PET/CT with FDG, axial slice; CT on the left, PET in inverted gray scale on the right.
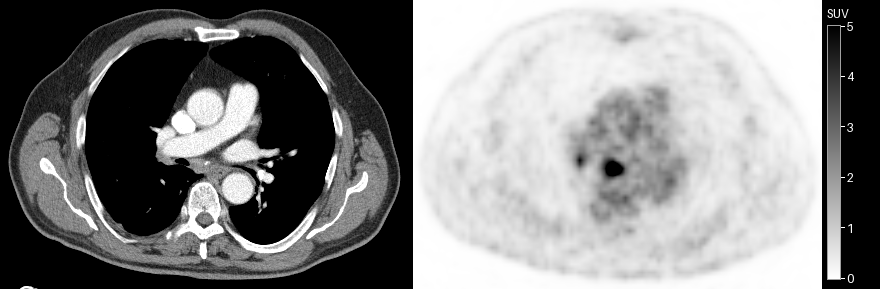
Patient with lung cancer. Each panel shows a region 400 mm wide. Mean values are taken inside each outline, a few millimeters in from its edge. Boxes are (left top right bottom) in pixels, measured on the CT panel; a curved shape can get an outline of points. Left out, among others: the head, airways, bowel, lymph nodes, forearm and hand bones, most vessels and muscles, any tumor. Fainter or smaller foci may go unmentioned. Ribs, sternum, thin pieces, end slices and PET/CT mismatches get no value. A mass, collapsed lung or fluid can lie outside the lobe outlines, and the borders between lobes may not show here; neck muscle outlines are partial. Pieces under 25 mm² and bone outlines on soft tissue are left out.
Chest.
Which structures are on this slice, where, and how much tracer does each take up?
[{"structure": "left lower lobe", "location": "(230 178 316 244)", "uptake": "SUVmean 0.7"}, {"structure": "right lower lobe", "location": "(107 163 196 234)", "uptake": "SUVmean 0.8"}, {"structure": "left upper lobe", "location": "(210 37 334 197)", "uptake": "SUVmean 0.5"}, {"structure": "right upper lobe", "location": "(86 40 206 207)", "uptake": "SUVmean 0.4"}, {"structure": "aorta", "location": "(187 91 222 125) and (221 172 252 204)", "uptake": "SUVmean 2.0"}, {"structure": "pulmonary artery", "location": "outline 233,85 249,85 257,92 256,105 239,131 203,153 191,156 163,153 166,141 216,125 223,116 227,92 and (264 174 271 180)", "uptake": "SUVmean 2.0"}, {"structure": "left deep back muscles", "location": "(209 237 243 259)", "uptake": "SUVmean 0.8"}, {"structure": "right deep back muscles", "location": "(161 234 197 256)", "uptake": "SUVmean 0.8"}, {"structure": "left scapula", "location": "outline 363,173 367,175 364,188 352,192 347,197 340,215 330,225 307,237 310,231 335,218 343,204 347,189 354,186"}, {"structure": "right scapula", "location": "outline 43,158 52,164 65,183 66,196 70,203 89,216 96,229 70,207 59,179 42,170 40,162"}, {"structure": "sternum", "location": "(199 28 238 41)"}, {"structure": "vertebrae (parts of two levels)", "location": "(167 183 223 239) and (200 242 205 257)", "uptake": "SUVmean 2.4"}, {"structure": "right ribs", "location": "(89 49 126 93) and (76 117 85 147) and outline 86,177 91,180 97,199 102,206 103,219 106,224 116,234 134,241 121,241 106,227 90,200 and (181 210 185 217)"}, {"structure": "left ribs", "location": "(301 57 326 93) and (334 111 342 134) and (326 157 336 188) and outline 310,212 314,212 313,219 296,241 283,250 273,252 246,248 223,221 245,240 269,245 288,237"}]
A focus of increased uptake lies in the chest, near the midline, next to the right lower lobe, at (191 160 210 176); peak above SUV 5, the top of the scale.